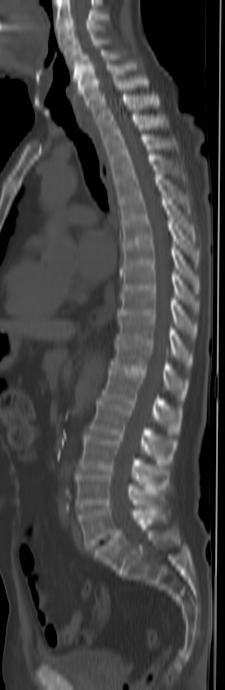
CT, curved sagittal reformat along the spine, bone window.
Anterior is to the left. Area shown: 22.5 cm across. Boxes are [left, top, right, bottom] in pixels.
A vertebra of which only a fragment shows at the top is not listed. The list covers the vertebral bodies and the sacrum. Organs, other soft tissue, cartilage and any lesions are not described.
The C2 vertebra is at [55, 0, 73, 29] (only partly shown). C3 at [57, 25, 74, 41]. C4 at [66, 43, 80, 59]. C5 at [76, 58, 89, 69]. The C6 vertebra is at [77, 70, 95, 86]. The C7 vertebra is at [84, 85, 100, 99]. The T1 vertebra is at [91, 100, 107, 119]. The T2 vertebra is at [101, 120, 117, 136]. T3 at [105, 140, 126, 156]. T4: [111, 159, 133, 179]. T5 at [116, 180, 138, 199]. T6 at [120, 200, 145, 220]. The T7 vertebra is at [123, 224, 152, 244]. T8 at [123, 245, 154, 269]. T9 at [122, 268, 155, 289]. T10: [122, 294, 155, 314]. T11: [120, 320, 154, 344]. T12 at [115, 350, 149, 374]. The L1 vertebra is at [104, 373, 140, 404]. L2: [93, 404, 129, 434]. The L3 vertebra is at [82, 440, 119, 469]. The L4 vertebra is at [77, 475, 110, 504]. The L5 vertebra is at [80, 510, 114, 544]. Sacrum and coccyx: [95, 530, 198, 679].